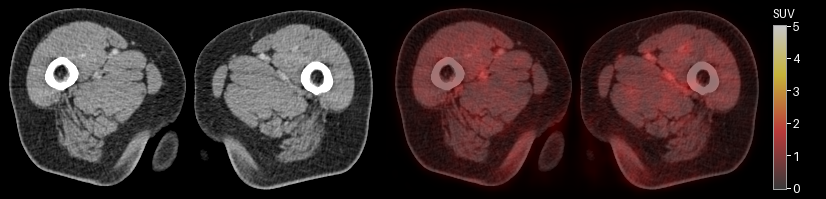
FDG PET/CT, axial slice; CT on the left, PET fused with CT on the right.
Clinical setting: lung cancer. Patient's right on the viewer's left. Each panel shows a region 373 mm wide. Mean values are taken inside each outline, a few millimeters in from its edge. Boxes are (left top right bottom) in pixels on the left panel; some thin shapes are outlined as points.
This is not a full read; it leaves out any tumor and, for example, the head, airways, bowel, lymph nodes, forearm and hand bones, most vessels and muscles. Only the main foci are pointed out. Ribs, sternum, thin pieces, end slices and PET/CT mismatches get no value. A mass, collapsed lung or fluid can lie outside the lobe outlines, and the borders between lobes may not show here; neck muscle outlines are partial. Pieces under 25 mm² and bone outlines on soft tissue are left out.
Upper thighs.
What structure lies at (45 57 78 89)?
Right femur, mean SUV 0.6.
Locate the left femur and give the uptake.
At (301 61 332 94); mean SUV 0.6.
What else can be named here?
Right gluteus maximus: (63 121 99 157); mean SUV 0.7
Left gluteus maximus: (285 121 318 158); mean SUV 0.7